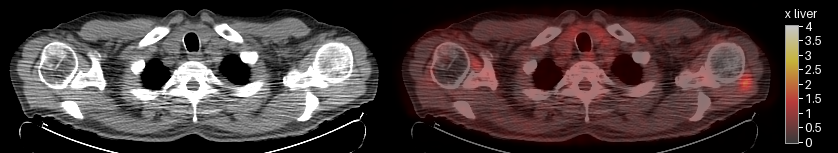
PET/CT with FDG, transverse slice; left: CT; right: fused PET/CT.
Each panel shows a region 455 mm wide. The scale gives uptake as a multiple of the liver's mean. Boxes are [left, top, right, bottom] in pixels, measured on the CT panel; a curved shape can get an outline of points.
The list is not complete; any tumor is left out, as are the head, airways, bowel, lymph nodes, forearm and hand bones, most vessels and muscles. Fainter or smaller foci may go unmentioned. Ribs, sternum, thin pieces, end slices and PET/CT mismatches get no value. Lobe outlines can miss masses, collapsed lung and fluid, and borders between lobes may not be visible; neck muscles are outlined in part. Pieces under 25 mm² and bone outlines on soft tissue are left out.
Lower neck and top of the chest.
Structures:
- Upper lobe of the left lung: [221, 56, 248, 83]
- Upper lobe of the right lung: [144, 60, 167, 88]
- Left lobe of the thyroid: [192, 25, 209, 43]
- Right lobe of the thyroid: [176, 25, 191, 41]
- Left paraspinal muscles: [199, 96, 223, 120]; about 0.4 x liver
- Right paraspinal muscles: [165, 97, 190, 119]; about 0.4 x liver
- Left clavicle: [216, 25, 243, 43]
- Right clavicle: [138, 28, 166, 48]
- Left humerus: [312, 41, 352, 85]; about 0.2 x liver
- Right humerus: [38, 42, 77, 88]; about 0.3 x liver
- Left scapula: [284, 66, 327, 119]; about 0.5 x liver
- Right scapula: [69, 55, 104, 88] and [61, 100, 81, 117]; about 0.7 x liver
- Vertebrae (parts of two levels): [178, 61, 205, 74] and outline 192,72 201,72 205,83 217,90 217,93 206,92 197,100 196,119 193,119 191,98 184,94 166,96 168,90 175,88 183,77
- Right ribs: [132, 61, 144, 73] and outline 175,73 178,76 177,81 163,93 151,99 143,99 137,93 141,89 152,92 161,91
- Left ribs: [241, 54, 256, 64] and [209, 73, 220, 83] and [236, 83, 258, 96]
Focal uptake in the left arm or shoulder, at [350, 78, 357, 87]: up to 1.8 x liver.